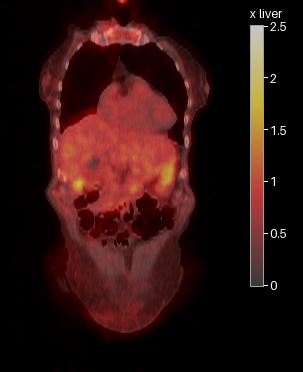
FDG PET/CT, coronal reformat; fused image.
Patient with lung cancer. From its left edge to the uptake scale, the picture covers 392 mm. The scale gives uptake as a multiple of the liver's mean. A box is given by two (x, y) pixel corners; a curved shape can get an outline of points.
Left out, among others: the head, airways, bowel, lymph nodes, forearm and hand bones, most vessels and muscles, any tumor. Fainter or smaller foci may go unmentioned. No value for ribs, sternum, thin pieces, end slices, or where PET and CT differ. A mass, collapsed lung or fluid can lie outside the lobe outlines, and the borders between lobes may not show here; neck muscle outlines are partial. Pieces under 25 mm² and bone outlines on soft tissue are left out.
The plane lies in the front part of the trunk.
| Structure | Location | Uptake |
|---|---|---|
| gallbladder | (83, 163)-(99, 183) | mean uptake 0.8 times the liver's |
| liver | (59, 116)-(175, 202) | here 0.9 times the whole liver's mean |
| left lower lobe | (173, 138)-(183, 143) | - |
| right lower lobe | (61, 125)-(65, 130) | - |
| right middle lobe | (60, 78)-(109, 124) | mean uptake 0.2 times the liver's |
| left upper lobe | outline (146, 44) (153, 44) (160, 53) (165, 53) (183, 81) (186, 102) (183, 109) (181, 137) (169, 137) (171, 128) (178, 121) (176, 109) (171, 105) (170, 97) (166, 96) (158, 87) (154, 87) (154, 84) (150, 80) (146, 80) (142, 74) (135, 74) (134, 71) (130, 71) (127, 68) (127, 63) (122, 58) (123, 47) (145, 47) | mean uptake 0.2 times the liver's |
| right upper lobe | (66, 44)-(119, 80) | mean uptake 0.2 times the liver's |
| pancreas | (127, 175)-(136, 190) and (110, 172)-(115, 180) | - |
| stomach | (157, 163)-(172, 199) | - |
| myocardium | (140, 97)-(176, 130) | - |
| right atrium | (97, 84)-(117, 121) | mean uptake 0.7 times the liver's |
| left ventricle | (149, 103)-(172, 127) | mean uptake 0.7 times the liver's |
| right ventricle | (111, 78)-(156, 130) | mean uptake 0.7 times the liver's |
| portal and splenic vein | (99, 156)-(105, 162) | - |
| sternum | (104, 28)-(140, 46) | - |
| right ribs | (78, 44)-(81, 49) and (66, 63)-(68, 68) and (59, 81)-(60, 90) and (57, 100)-(60, 108) and (56, 119)-(58, 127) and (53, 138)-(57, 149) and (58, 169)-(64, 180) | - |
| left ribs | (157, 44)-(161, 49) and (176, 63)-(177, 71) and (184, 81)-(188, 87) and (187, 100)-(190, 105) and (184, 116)-(187, 124) and (184, 138)-(188, 146) and (181, 169)-(185, 174) | - |